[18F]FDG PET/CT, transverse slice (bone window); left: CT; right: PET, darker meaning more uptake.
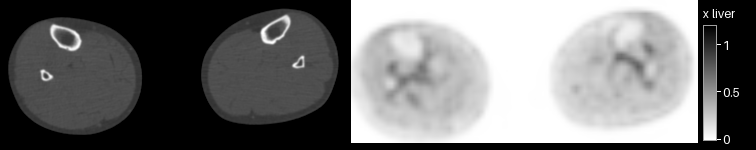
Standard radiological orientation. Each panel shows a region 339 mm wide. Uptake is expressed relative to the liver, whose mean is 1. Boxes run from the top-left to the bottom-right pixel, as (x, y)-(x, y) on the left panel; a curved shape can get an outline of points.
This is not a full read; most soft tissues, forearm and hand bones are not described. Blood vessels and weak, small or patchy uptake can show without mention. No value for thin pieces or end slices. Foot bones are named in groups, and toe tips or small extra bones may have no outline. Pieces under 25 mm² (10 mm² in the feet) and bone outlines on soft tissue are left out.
The slice passes through the lower legs.
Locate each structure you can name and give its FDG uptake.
On this slice:
- Left fibula: (292, 55)-(304, 69)
- Right fibula: (40, 69)-(52, 81)
- Left tibia: (260, 14)-(291, 45); about 0.1 x liver
- Right tibia: (49, 24)-(81, 51); about 0.2 x liver